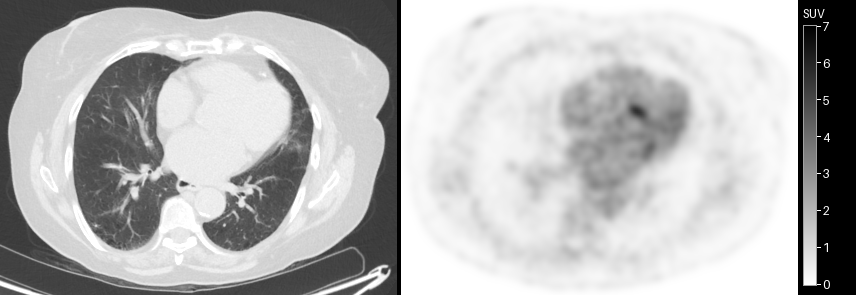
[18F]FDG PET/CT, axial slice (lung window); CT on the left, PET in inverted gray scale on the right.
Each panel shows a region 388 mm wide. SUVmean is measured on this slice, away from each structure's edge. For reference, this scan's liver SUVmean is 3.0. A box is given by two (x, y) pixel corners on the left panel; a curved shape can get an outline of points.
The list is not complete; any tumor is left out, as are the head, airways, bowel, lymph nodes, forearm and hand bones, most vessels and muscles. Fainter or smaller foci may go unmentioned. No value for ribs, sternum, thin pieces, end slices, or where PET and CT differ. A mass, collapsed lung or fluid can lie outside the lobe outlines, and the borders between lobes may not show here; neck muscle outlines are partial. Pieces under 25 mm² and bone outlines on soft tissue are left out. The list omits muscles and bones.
The slice passes through the chest.
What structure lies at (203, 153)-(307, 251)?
Left lower lobe, SUVmean 0.6, well below the liver.
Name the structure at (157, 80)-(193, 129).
Right atrium, SUVmean 2.4, below the liver.
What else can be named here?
Myocardium: outline (262, 82) (273, 82) (282, 89) (288, 101) (289, 115) (279, 138) (265, 150) (252, 152) (245, 143) (262, 138) (275, 122) (277, 106) (274, 98) (268, 93) (262, 94) (241, 116) (230, 110) (227, 104); SUVmean 3.1, similar to the liver
Left upper lobe: outline (267, 59) (293, 76) (306, 99) (313, 123) (309, 158) (305, 162) (295, 152) (287, 152) (247, 171) (290, 125) (290, 95) (277, 82); SUVmean 0.7, well below the liver
Right middle lobe: (74, 53)-(198, 152); SUVmean 0.6, well below the liver
Aorta: (194, 187)-(226, 217) and (194, 104)-(213, 128); SUVmean 2.5, below the liver
Right lower lobe: (73, 136)-(178, 249); SUVmean 0.7, well below the liver
Left atrium: (168, 129)-(243, 181); SUVmean 2.7, similar to the liver
Left ventricle: (222, 94)-(276, 142); SUVmean 3.1, similar to the liver
Right ventricle: (192, 62)-(257, 103); SUVmean 2.2, below the liver